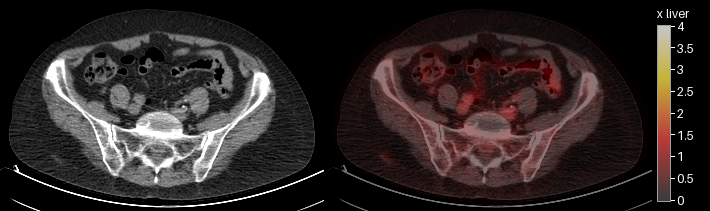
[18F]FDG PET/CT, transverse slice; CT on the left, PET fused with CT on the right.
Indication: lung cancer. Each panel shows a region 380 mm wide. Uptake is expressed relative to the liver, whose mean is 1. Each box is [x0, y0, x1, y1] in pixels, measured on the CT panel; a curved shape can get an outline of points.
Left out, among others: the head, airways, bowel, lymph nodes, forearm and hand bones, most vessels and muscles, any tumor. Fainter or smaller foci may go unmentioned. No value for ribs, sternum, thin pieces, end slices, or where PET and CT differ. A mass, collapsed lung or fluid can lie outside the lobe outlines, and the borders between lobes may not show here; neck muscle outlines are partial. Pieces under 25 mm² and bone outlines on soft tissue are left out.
Pelvic level.
On this slice:
- Left iliac artery: [183, 96, 187, 102]
- Right iliac artery: [134, 95, 143, 103]
- Left iliac vein: [171, 108, 186, 120]
- Right iliac vein: [128, 104, 139, 114]
- Left paraspinal muscles: [160, 167, 190, 185]; about 0.3 x liver
- Right paraspinal muscles: [123, 163, 151, 183]; about 0.3 x liver
- Left gluteus maximus: [214, 165, 225, 173]
- Right gluteus maximus: [84, 151, 102, 167]
- Left gluteus medius: outline 268,98 272,99 273,108 265,128 233,156 218,162 218,155 231,132 252,116; about 0.2 x liver
- Right gluteus medius: outline 46,92 53,94 87,125 97,142 98,154 93,153 53,120 45,101; about 0.3 x liver
- Left iliacus muscle: outline 249,86 248,102 239,114 219,127 209,128 206,125 212,117 235,106; about 0.2 x liver
- Left psoas muscle: [188, 89, 208, 113]; about 0.3 x liver
- Right psoas muscle: [110, 86, 130, 108]; about 0.3 x liver
- Right iliacus muscle: [76, 97, 111, 119]
- Left iliac bone: outline 258,72 263,73 268,80 266,95 226,133 206,175 197,181 193,167 202,154 208,132 226,126 248,107 254,75; about 0.4 x liver
- Right iliac bone: outline 58,59 63,60 68,93 84,110 110,125 111,139 123,163 116,175 109,171 103,160 90,122 55,91 47,78 50,65; about 0.4 x liver
- Sacrum: [112, 123, 206, 172]; about 0.5 x liver
- Vertebra: [146, 112, 177, 122]